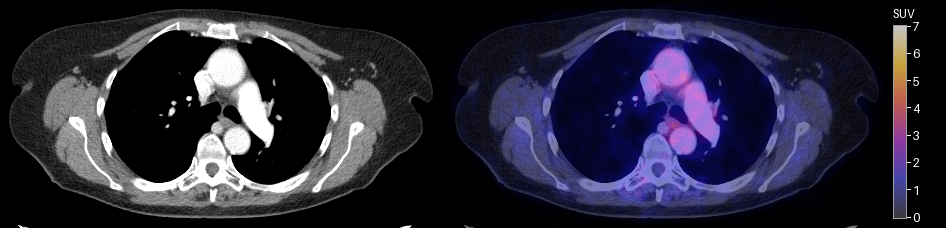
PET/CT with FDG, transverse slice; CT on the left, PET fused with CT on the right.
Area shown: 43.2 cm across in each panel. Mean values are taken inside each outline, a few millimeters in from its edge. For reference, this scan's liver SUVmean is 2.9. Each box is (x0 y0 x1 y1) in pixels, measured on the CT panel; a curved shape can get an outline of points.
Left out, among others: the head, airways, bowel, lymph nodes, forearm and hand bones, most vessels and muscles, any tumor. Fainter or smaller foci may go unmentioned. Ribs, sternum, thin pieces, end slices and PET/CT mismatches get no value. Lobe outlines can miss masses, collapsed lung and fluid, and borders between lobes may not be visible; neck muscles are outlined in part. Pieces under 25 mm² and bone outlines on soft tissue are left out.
The slice passes through the chest.
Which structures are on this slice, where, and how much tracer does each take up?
Outlined structures:
Left lower lobe: (233 135 301 183); SUVmean 0.8, well below the liver
Right lower lobe: (123 118 213 181); SUVmean 0.7, well below the liver
Left upper lobe: (240 39 330 166); SUVmean 0.6, well below the liver
Right upper lobe: (105 31 218 158); SUVmean 0.6, well below the liver
Aorta: (208 48 242 86) and (223 127 250 154); SUVmean 2.3, below the liver
Pulmonary artery: (236 82 272 137); SUVmean 2.4, below the liver
Left deep back muscles: (217 185 244 201); SUVmean 1.3
Right deep back muscles: (180 184 207 200); SUVmean 1.5
Left scapula: outline 356,122 361,123 362,128 352,137 348,152 334,171 322,182 319,189 314,191 313,189 318,182 337,164 347,150 349,130 351,125
Right scapula: outline 71,117 78,117 82,120 86,133 86,147 90,157 120,186 120,189 111,187 109,179 91,162 85,151 84,137 70,123
Sternum: (204 24 237 38)
Vertebrae (parts of two levels): (197 135 224 155) and (180 158 242 189) and (210 188 216 200); SUVmean 1.5
Right ribs: (150 24 178 41) and (106 70 115 87) and (97 99 104 115) and (102 133 110 155) and outline 194,158 196,169 175,187 148,191 136,186 133,181 173,181 190,167
Left ribs: (263 33 292 50) and (324 76 332 94) and (331 105 336 121) and (320 133 330 155) and outline 229,158 242,176 262,188 307,174 287,191 259,189 243,184 228,170